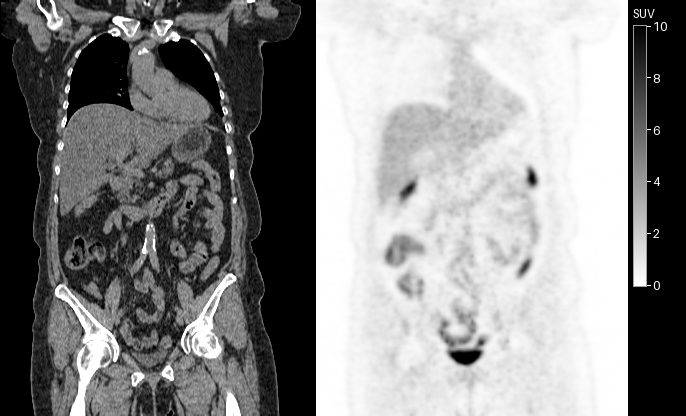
PET/CT with FDG, coronal view; CT on the left, PET in inverted gray scale on the right.
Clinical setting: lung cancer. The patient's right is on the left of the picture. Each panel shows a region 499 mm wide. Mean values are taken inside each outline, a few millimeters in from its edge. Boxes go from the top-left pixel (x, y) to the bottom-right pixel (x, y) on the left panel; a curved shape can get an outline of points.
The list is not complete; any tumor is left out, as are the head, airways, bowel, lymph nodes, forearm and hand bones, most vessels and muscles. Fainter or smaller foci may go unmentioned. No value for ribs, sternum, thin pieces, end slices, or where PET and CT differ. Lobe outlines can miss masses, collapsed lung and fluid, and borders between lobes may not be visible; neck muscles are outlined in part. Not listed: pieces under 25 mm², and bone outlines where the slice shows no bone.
The plane lies in the middle of the trunk.
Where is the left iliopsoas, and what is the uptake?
At (178, 277) to (221, 321) and (213, 364) to (223, 379); SUVmean 0.8.
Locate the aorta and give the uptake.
At (133, 52) to (159, 96) and (144, 221) to (154, 246); SUVmean 1.9.
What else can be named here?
Left ribs: (175, 34) to (179, 38) and (190, 39) to (195, 44) and (204, 54) to (208, 61) and (214, 73) to (218, 81) and (219, 90) to (223, 98) and (222, 107) to (227, 115) and (225, 124) to (229, 132) and (227, 146) to (229, 153) and (230, 171) to (232, 177)
Right iliac artery: (130, 247) to (149, 273) and (117, 309) to (121, 316); SUVmean 2.2
Right humerus: (37, 0) to (61, 29); SUVmean 0.8
Right external iliac vein: (115, 315) to (119, 325)
Right ilium and acetabulum: outline (61, 283) (73, 294) (76, 301) (114, 337) (118, 347) (118, 355) (115, 361) (113, 361) (113, 352) (110, 353) (102, 344) (86, 344) (84, 342) (85, 330) (73, 307) (61, 297) (55, 295) (55, 289); SUVmean 1.2
Right ventricle: (153, 101) to (172, 119); SUVmean 1.8
Right middle lobe: (69, 81) to (131, 110); SUVmean 0.6
Right upper lobe: (71, 34) to (128, 83); SUVmean 0.5
Left common iliac artery: (149, 247) to (158, 271); SUVmean 2.4
Left upper lobe: (158, 39) to (222, 115); SUVmean 0.3
Main pulmonary artery: (155, 69) to (177, 89); SUVmean 1.9
Liver: (59, 103) to (190, 214); SUVmean 2.6 away from the focus
Portal and splenic vein: outline (129, 144) (128, 153) (121, 159) (121, 162) (129, 163) (133, 167) (140, 169) (143, 174) (142, 177) (113, 164) (113, 159) and (155, 171) to (160, 175); SUVmean 1.6
Right clavicle: (113, 17) to (137, 36); SUVmean 1.2
Right atrium: (127, 86) to (154, 117); SUVmean 2.0
Left femur: (191, 330) to (220, 357) and (225, 392) to (240, 415); SUVmean 0.6
Left gluteus medius: (227, 289) to (243, 333); SUVmean 0.9
Left pubic bone: (161, 364) to (172, 379); SUVmean 1.3
Myocardium: (160, 86) to (210, 123); SUVmean 1.8
Right pubic bone: (131, 371) to (143, 385)
Left ventricle: (175, 94) to (206, 119) and (161, 94) to (164, 98); SUVmean 1.9
Pancreas: (116, 171) to (139, 203) and (159, 159) to (173, 177); SUVmean 1.3
Right gluteus medius: (49, 305) to (67, 357); SUVmean 0.9
Right ribs: (108, 28) to (118, 35) and (89, 37) to (95, 42) and (76, 51) to (79, 57) and (68, 67) to (71, 76) and (65, 86) to (69, 93) and (63, 101) to (67, 108) and (62, 118) to (65, 126) and (58, 141) to (62, 149) and (55, 165) to (58, 173) and (54, 195) to (57, 201)
Right lower lobe: outline (69, 94) (100, 97) (111, 102) (84, 104) (73, 111) (68, 119); SUVmean 0.5
Right gluteus minimus: (62, 302) to (81, 346); SUVmean 1.1
Stomach: (171, 126) to (210, 160); SUVmean 0.7
Left ilium and acetabulum: outline (227, 274) (232, 274) (235, 278) (220, 292) (211, 317) (212, 327) (199, 331) (189, 341) (189, 351) (185, 353) (181, 348) (181, 337) (186, 326) (200, 316) (202, 309); SUVmean 1.2
Left clavicle: (154, 19) to (171, 36); SUVmean 1.1
Right femur: (69, 341) to (111, 415); SUVmean 0.7
Left iliac artery: (175, 307) to (182, 314)
Left gluteus minimus: (216, 289) to (231, 336); SUVmean 0.9
Urinary bladder: (132, 349) to (166, 366); peak above SUV 10, the top of the scale
Right iliopsoas: outline (115, 281) (118, 285) (119, 297) (114, 318) (107, 329) (77, 301) (74, 292) (99, 307) (103, 307) (108, 287); SUVmean 1.0
Left external iliac vein: (175, 313) to (182, 325)
Left humerus: (247, 0) to (254, 3)
On PET there is increased uptake at (123, 328) to (168, 364), in or next to the urinary bladder (peak above SUV 10, the top of the scale).
There is a focus of increased uptake at the edge of the liver (peak SUV 9.3 in this picture), at (83, 180) to (100, 200).
There is also increased uptake at (69, 236) to (105, 263), (210, 167) to (220, 186), (202, 259) to (213, 274) and (83, 283) to (93, 293) (brightest of these: peak SUV 9.8 in this picture), outside the named organs. Uptake is also increased at (153, 320) to (158, 333) and (125, 320) to (131, 327) (brightest of these: peak SUV 5.8 in this picture).